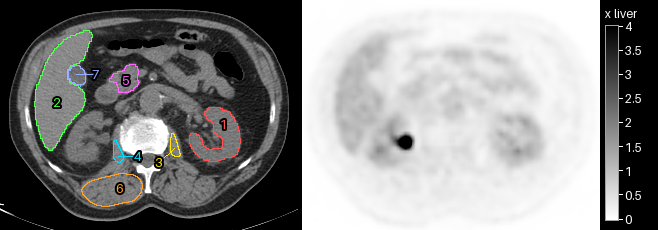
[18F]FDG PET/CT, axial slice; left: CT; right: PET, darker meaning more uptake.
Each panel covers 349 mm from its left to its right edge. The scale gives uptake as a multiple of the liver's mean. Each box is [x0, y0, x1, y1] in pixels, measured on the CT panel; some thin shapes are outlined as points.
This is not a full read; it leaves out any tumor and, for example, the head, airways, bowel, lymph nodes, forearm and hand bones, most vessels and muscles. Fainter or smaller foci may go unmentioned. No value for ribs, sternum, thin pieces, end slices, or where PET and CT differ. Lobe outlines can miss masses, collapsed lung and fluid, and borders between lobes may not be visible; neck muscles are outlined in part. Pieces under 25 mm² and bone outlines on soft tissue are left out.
Abdomen.
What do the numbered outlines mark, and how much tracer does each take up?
1: left kidney, mean uptake 1.1 times the liver's
2: liver, here 1.0 times the whole liver's mean
3: left psoas
4: right psoas
5: pancreas, mean uptake 0.6 times the liver's
6: right deep back muscles, mean uptake 0.3 times the liver's
7: gallbladder, mean uptake 0.5 times the liver's
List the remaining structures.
Right kidney: [65, 111, 102, 161]; mean uptake 1.2 times the liver's
Aorta: [139, 88, 164, 113]; mean uptake 0.8 times the liver's
Inferior vena cava: [116, 100, 125, 109]
Left deep back muscles: [153, 168, 212, 204]; mean uptake 0.2 times the liver's
Vertebra: [125, 118, 167, 154] and outline 159,161 161,161 159,169 151,173 148,181 150,191 146,192 145,175 139,172 137,168 139,166 149,168
Right ribs: [25, 110, 30, 127] and [48, 162, 60, 171]
Left rib: [239, 158, 250, 168]
On PET there is increased uptake at [90, 134, 111, 149], in or next to the right kidney (peak above 4 times the liver's mean, the top of the scale).